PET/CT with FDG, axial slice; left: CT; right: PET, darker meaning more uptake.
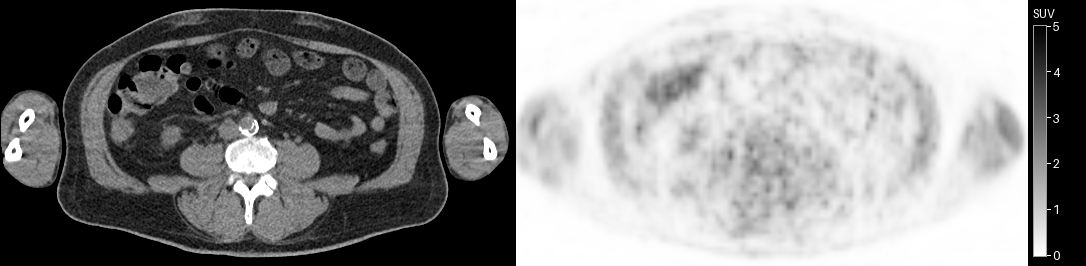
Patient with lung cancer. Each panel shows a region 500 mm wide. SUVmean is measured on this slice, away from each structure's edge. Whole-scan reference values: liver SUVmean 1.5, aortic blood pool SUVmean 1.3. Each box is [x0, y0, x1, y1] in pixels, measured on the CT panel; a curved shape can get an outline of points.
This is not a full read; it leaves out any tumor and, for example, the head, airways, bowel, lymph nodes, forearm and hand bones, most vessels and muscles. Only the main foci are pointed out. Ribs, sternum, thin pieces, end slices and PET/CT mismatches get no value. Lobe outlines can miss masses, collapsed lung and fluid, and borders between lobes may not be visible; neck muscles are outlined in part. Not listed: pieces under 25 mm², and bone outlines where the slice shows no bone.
The slice passes through the abdomen.
Right kidney at [161, 126, 180, 145]. Aorta at [241, 117, 257, 131]. Inferior vena cava, [218, 120, 239, 139], SUVmean 1.0, below the liver. Left deep back muscles [257, 187, 323, 239]: SUVmean 0.9. Right deep back muscles [180, 189, 242, 237]: SUVmean 1.0. Left psoas [277, 140, 317, 176]: SUVmean 1.2. Right psoas [180, 144, 223, 174]: SUVmean 1.4. Vertebrae (parts of two levels), [224, 138, 276, 172] and [229, 175, 234, 183] and [263, 175, 276, 188] and outline 238,181 249,190 263,181 271,190 270,194 258,194 254,198 251,204 251,222 246,222 244,217 246,201 243,195 234,189, SUVmean 1.6.